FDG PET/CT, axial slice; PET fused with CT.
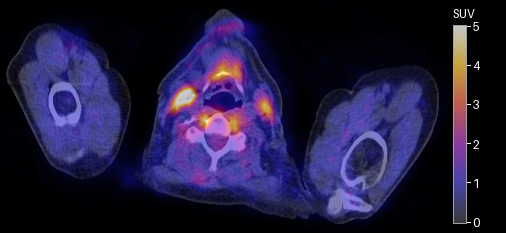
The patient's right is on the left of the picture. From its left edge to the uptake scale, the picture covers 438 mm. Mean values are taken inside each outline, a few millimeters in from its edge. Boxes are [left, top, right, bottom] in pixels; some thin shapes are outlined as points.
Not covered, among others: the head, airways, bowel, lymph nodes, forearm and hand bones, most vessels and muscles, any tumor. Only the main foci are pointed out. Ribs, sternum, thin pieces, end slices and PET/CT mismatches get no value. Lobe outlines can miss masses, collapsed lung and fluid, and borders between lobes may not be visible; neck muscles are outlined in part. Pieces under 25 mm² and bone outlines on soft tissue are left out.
Middle of the neck.
Left deep back muscles (part) at [223, 161, 240, 177]. Right deep back muscles (part): [183, 158, 200, 173]. The left clavicle is at [328, 191, 341, 213]. Left humerus, [340, 131, 386, 190], SUVmean about 0.6. Right humerus, [49, 82, 80, 126], SUVmean about 0.9. Left scapula, [337, 188, 370, 211], SUVmean about 1.1. Cervical vertebrae (parts of two levels) at [206, 114, 228, 131] and [183, 117, 197, 124] and outline 191,126 202,132 203,140 211,151 220,151 228,144 229,137 240,132 245,135 243,148 231,148 221,154 212,168 214,160 203,143 199,140 192,142 186,136.
A focus of increased uptake lies in the middle of the neck, right of the midline, in front of the spine, at [170, 86, 196, 112]; peak over SUV 5, where the scale ends. A focus of increased uptake lies in the middle of the neck, near the midline, next to the spine, at [198, 109, 241, 133]; peak SUV 4.8 in this picture. Focal uptake in the middle of the neck, far left of the midline, at [258, 98, 272, 117]: peak SUV 4.2 in this picture. Focal uptake in the middle of the neck, near the midline, in front of the spine, at [208, 61, 241, 81]: peak SUV 4.1 in this picture. At the edge of a vertebra, degenerative change or muscle can take up FDG; infection, inflammation or a tumor can look the same.